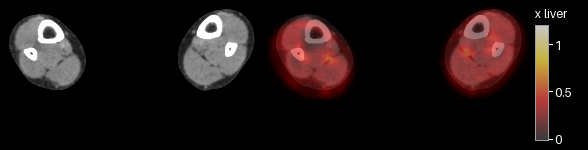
18F-FDG PET/CT, transverse slice; left: CT; right: fused PET/CT.
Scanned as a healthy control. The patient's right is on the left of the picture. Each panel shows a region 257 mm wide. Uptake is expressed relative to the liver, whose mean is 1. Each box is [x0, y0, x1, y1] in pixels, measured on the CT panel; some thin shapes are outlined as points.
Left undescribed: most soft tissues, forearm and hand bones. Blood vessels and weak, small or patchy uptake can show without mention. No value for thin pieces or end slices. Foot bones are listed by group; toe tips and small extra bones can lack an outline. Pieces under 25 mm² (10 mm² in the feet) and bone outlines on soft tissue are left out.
The slice passes through the lower legs.
Left fibula: [225, 42, 236, 56]. Right fibula at [24, 48, 36, 60]. Left tibia, [197, 15, 221, 39], mean uptake 0.1 times the liver's. The right tibia is at [38, 19, 63, 43], mean uptake 0.2 times the liver's.